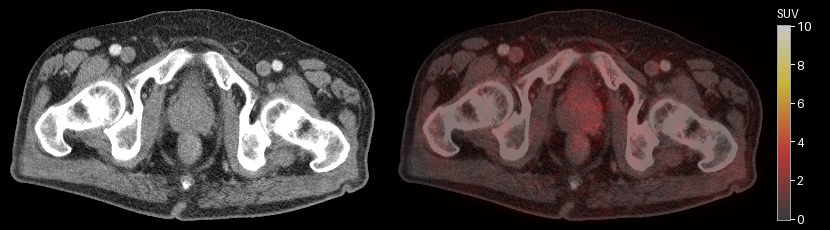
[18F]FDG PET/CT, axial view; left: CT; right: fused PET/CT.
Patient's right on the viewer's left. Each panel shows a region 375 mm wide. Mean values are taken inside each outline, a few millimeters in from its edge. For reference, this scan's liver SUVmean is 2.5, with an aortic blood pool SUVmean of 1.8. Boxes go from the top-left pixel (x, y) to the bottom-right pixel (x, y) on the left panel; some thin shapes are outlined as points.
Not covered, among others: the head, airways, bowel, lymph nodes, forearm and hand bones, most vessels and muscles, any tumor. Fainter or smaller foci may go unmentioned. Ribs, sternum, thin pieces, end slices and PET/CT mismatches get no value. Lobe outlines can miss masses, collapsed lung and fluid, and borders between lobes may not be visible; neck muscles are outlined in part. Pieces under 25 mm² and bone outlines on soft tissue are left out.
Pelvic level.
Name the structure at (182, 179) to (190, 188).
Coccyx or lowest sacrum.
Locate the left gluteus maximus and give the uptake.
At (202, 177) to (339, 205); SUVmean about 0.6.
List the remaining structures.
Right femoral vein: (120, 48) to (135, 62)
Urinary bladder: (183, 70) to (203, 91); peak SUV 1.8 in this picture
Left iliopsoas: (280, 75) to (318, 111); SUVmean about 0.7
Left femoral artery: (271, 60) to (282, 70)
Right femoral artery: (109, 45) to (121, 54)
Right iliopsoas: (79, 55) to (108, 78); SUVmean about 0.9
Left femoral vein: (256, 60) to (270, 74)
Right femur: (35, 80) to (125, 155); SUVmean about 0.7
Right acetabulum, ischium and pubic bone: outline (176, 49) (184, 49) (192, 54) (192, 58) (169, 81) (159, 84) (150, 78) (142, 83) (139, 89) (142, 111) (138, 151) (124, 161) (114, 158) (105, 129) (123, 115) (133, 113) (129, 80) (161, 62); SUVmean about 0.8
Left femur: (259, 97) to (349, 172); SUVmean about 0.6
Right gluteus maximus: (23, 151) to (165, 201); SUVmean about 0.6
Left acetabulum, ischium and pubic bone: outline (206, 52) (218, 52) (249, 86) (253, 100) (249, 122) (253, 125) (258, 122) (267, 129) (270, 142) (264, 149) (264, 164) (255, 171) (243, 167) (237, 156) (239, 117) (246, 104) (245, 91) (236, 82) (229, 88) (220, 87) (203, 62); SUVmean about 1.1